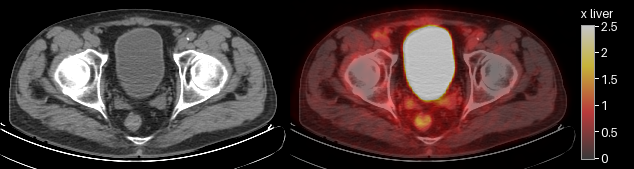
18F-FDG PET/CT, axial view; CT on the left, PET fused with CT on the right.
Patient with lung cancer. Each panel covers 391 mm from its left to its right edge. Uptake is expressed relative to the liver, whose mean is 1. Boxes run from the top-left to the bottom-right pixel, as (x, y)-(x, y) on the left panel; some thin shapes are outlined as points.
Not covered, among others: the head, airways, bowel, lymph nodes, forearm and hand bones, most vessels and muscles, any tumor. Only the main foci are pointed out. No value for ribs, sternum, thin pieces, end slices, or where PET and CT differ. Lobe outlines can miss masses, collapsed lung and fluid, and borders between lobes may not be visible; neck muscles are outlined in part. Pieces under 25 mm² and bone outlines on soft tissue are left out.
The slice passes through the pelvis.
| Structure | Location | Uptake |
|---|---|---|
| urinary bladder | (115, 28)-(163, 94) | peak above 2.5 times the liver's mean, the top of the scale |
| left external iliac or femoral artery | (187, 32)-(195, 40) | - |
| right external iliac or femoral artery | (83, 32)-(90, 39) | - |
| left external iliac or femoral vein | (177, 37)-(187, 49) | - |
| right external iliac or femoral vein | (89, 36)-(99, 46) | - |
| left gluteus maximus | outline (258, 96) (262, 98) (261, 109) (248, 119) (197, 132) (172, 144) (161, 145) (157, 141) (162, 134) (187, 117) (215, 106) (247, 101) | mean uptake 0.3 times the liver's |
| right gluteus maximus | (26, 105)-(118, 146) | mean uptake 0.4 times the liver's |
| left gluteus medius | (236, 56)-(260, 100) | mean uptake 0.2 times the liver's |
| right gluteus medius | (17, 60)-(42, 104) | mean uptake 0.3 times the liver's |
| left gluteus minimus | (226, 51)-(244, 92) | mean uptake 0.2 times the liver's |
| right gluteus minimus | outline (42, 57) (44, 74) (62, 97) (47, 92) (37, 81) (36, 66) | - |
| left iliopsoas | (192, 30)-(223, 51) | mean uptake 0.3 times the liver's |
| right iliopsoas | (53, 30)-(83, 50) | mean uptake 0.4 times the liver's |
| left hip bone around the acetabulum | (174, 50)-(220, 114) | mean uptake 0.3 times the liver's |
| right hip bone around the acetabulum | (63, 49)-(106, 113) | mean uptake 0.5 times the liver's |
| coccyx or lowest sacrum | (128, 137)-(151, 143) | - |
| left femur | (191, 55)-(227, 89) | mean uptake 0.1 times the liver's |
| right femur | (54, 57)-(89, 88) | mean uptake 0.3 times the liver's |